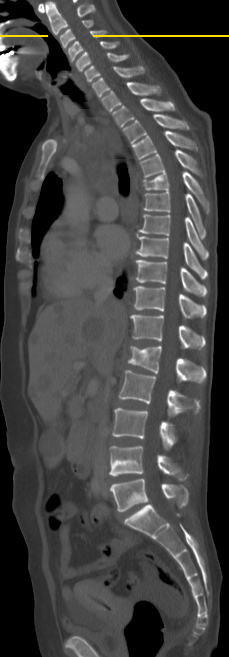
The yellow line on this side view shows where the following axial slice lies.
Level: C3.
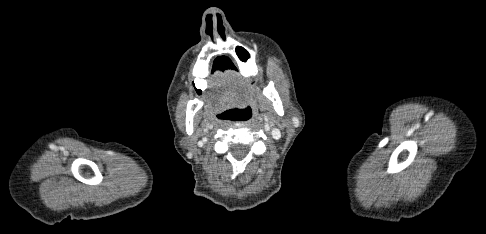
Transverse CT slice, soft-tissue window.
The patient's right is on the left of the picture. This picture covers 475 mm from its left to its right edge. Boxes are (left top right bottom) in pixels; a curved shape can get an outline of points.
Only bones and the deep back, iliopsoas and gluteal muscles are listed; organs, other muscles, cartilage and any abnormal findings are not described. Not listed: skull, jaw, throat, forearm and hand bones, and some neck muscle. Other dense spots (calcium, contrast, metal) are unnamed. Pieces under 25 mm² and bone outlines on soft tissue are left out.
On this slice:
- C3 vertebra: (214 128 255 142) and (257 131 265 138)
- Part of C4: (226 153 252 175) and (253 142 264 155) and (214 142 225 153)
- Left humerus: (387 140 416 173)
- Right humerus: (71 159 102 185)